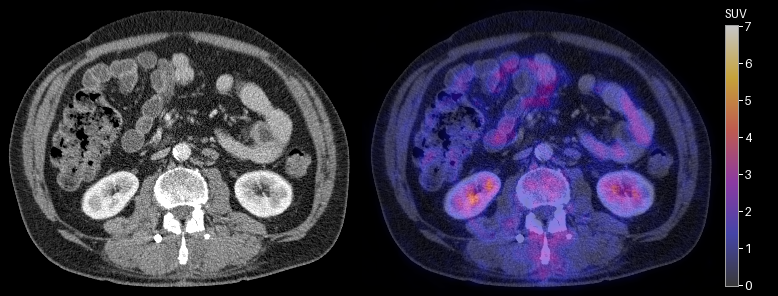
PET/CT with FDG, axial view; left: CT; right: fused PET/CT.
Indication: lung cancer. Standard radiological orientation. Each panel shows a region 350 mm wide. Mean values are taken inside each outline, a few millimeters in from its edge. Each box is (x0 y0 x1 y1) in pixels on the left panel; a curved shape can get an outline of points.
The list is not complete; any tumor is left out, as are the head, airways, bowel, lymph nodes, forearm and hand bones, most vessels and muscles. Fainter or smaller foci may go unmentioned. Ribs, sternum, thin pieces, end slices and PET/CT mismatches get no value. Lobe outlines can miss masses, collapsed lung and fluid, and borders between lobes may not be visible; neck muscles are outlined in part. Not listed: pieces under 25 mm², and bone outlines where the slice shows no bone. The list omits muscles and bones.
The slice passes through the abdomen.
Outlined structures:
Left kidney: (235 171 291 216); SUVmean 2.1
Right kidney: (82 171 138 218); SUVmean 2.6
Aorta: (173 143 191 159); SUVmean 1.5
Inferior vena cava: (153 149 168 159)
Increased uptake in or close to the right kidney lies at (109 195 114 202); peak SUV 4.4 in this picture.